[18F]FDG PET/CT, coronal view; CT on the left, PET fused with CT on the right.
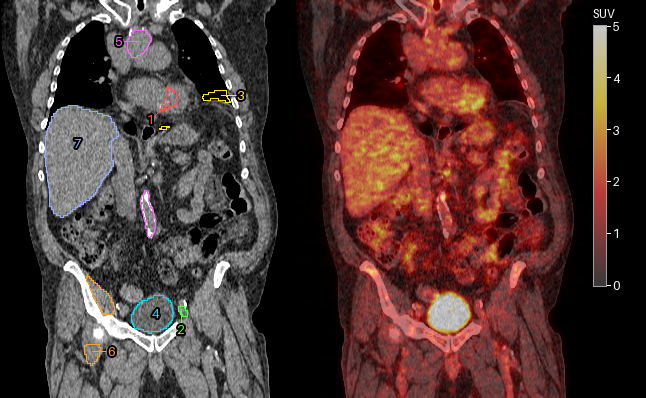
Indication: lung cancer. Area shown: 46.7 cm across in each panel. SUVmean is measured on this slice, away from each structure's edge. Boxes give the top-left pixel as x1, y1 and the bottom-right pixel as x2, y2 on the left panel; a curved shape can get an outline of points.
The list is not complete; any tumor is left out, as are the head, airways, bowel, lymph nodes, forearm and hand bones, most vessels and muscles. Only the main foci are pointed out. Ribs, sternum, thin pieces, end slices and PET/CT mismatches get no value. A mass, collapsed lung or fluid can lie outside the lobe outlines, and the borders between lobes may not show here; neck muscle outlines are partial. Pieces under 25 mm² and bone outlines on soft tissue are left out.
The plane lies in the middle of the trunk.
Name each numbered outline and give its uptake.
1: left ventricle, SUVmean 3.0
2: left external iliac or femoral vein
3: left lower lobe
4: urinary bladder, peak above SUV 5, the top of the scale
5: aorta, SUVmean 1.9
6: right iliopsoas, SUVmean 0.8
7: liver, SUVmean 2.4
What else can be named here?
Right lower lobe: x1=49 y1=83 x2=111 y2=115 and x1=124 y1=122 x2=134 y2=134; SUVmean 0.5
Right middle lobe: x1=57 y1=71 x2=109 y2=95; SUVmean 0.7
Left upper lobe: x1=172 y1=19 x2=226 y2=95; SUVmean 0.6
Right upper lobe: x1=60 y1=21 x2=109 y2=72; SUVmean 0.5
Pancreas: x1=173 y1=152 x2=189 y2=164; SUVmean 1.9
Stomach: x1=159 y1=124 x2=197 y2=144; SUVmean 2.0
Left thyroid lobe: x1=144 y1=0 x2=150 y2=12
Right thyroid lobe: x1=133 y1=2 x2=139 y2=14
Myocardium: x1=161 y1=83 x2=189 y2=117; SUVmean 2.6
Left atrium: x1=126 y1=79 x2=165 y2=110; SUVmean 1.9
Right atrium: x1=121 y1=103 x2=130 y2=108
Left external iliac artery: x1=180 y1=298 x2=185 y2=305
Right external iliac artery: x1=117 y1=302 x2=121 y2=307
Right external iliac or femoral vein: x1=119 y1=304 x2=128 y2=316
Inferior vena cava: x1=112 y1=135 x2=135 y2=221 and x1=119 y1=103 x2=132 y2=114 and x1=120 y1=115 x2=128 y2=121; SUVmean 1.8
Portal and splenic vein: x1=173 y1=150 x2=176 y2=153
Pulmonary artery: x1=135 y1=43 x2=168 y2=68; SUVmean 2.0
Right gluteus medius: x1=56 y1=283 x2=71 y2=328; SUVmean 0.9
Left gluteus minimus: x1=221 y1=276 x2=226 y2=284
Right gluteus minimus: x1=68 y1=276 x2=83 y2=316; SUVmean 0.9
Left iliopsoas: x1=191 y1=267 x2=222 y2=341; SUVmean 1.0
Left pubic bone: x1=154 y1=323 x2=184 y2=350; SUVmean 1.8
Left ilium: x1=215 y1=261 x2=228 y2=286; SUVmean 2.2
Right ilium, acetabulum and pubic bone: outline 68,261 74,261 80,268 99,313 103,317 104,315 113,315 117,321 127,323 145,336 150,336 152,338 152,350 150,352 130,337 110,335 101,321 98,322 95,316 88,313 84,303 81,283 73,273 64,269 65,263; SUVmean 1.7
Left clavicle: x1=156 y1=0 x2=177 y2=16
Right clavicle: x1=100 y1=0 x2=130 y2=25; SUVmean 0.8
Right femur: x1=93 y1=327 x2=103 y2=341
Right ribs: x1=92 y1=15 x2=109 y2=22 and x1=76 y1=23 x2=83 y2=31 and x1=62 y1=38 x2=69 y2=44 and x1=57 y1=51 x2=63 y2=59 and x1=53 y1=66 x2=59 y2=74 and x1=51 y1=83 x2=55 y2=91 and x1=48 y1=98 x2=52 y2=108 and x1=41 y1=118 x2=46 y2=129 and x1=39 y1=141 x2=43 y2=151 and x1=38 y1=171 x2=43 y2=179
Left ribs: x1=170 y1=11 x2=183 y2=20 and x1=194 y1=21 x2=202 y2=27 and x1=208 y1=36 x2=215 y2=46 and x1=215 y1=51 x2=220 y2=57 and x1=218 y1=66 x2=223 y2=72 and x1=225 y1=81 x2=230 y2=89 and x1=231 y1=98 x2=237 y2=108 and x1=236 y1=116 x2=240 y2=127 and x1=241 y1=141 x2=244 y2=151 and x1=241 y1=167 x2=247 y2=177